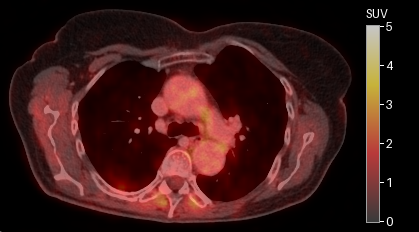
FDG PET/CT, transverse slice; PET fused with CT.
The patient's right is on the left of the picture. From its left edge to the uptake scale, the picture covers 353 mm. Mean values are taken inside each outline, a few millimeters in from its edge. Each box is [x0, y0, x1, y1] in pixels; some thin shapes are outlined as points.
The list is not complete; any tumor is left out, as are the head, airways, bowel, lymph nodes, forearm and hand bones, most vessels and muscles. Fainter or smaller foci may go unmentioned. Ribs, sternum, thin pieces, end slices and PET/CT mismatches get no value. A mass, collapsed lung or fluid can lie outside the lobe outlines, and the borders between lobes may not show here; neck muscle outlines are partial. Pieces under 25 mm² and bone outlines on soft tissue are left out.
Chest.
[{"structure": "lower lobe of the left lung", "location": "[197, 160, 261, 200]", "uptake": "mean SUV 0.8"}, {"structure": "lower lobe of the right lung", "location": "outline 166,148 162,159 155,163 157,168 153,179 144,187 137,190 137,185 120,178 133,174 152,155"}, {"structure": "upper lobe of the left lung", "location": "[195, 46, 287, 179]", "uptake": "mean SUV 0.5"}, {"structure": "upper lobe of the right lung", "location": "[78, 63, 174, 182]", "uptake": "mean SUV 0.6"}, {"structure": "aorta", "location": "[165, 75, 207, 116] and [192, 140, 225, 174]", "uptake": "mean SUV 1.9"}, {"structure": "pulmonary artery", "location": "[206, 111, 231, 145]"}, {"structure": "left paraspinal muscles", "location": "[177, 200, 204, 216]", "uptake": "mean SUV 1.6"}, {"structure": "right paraspinal muscles", "location": "[143, 197, 168, 211]", "uptake": "mean SUV 2.1"}, {"structure": "left scapula", "location": "[279, 132, 313, 187]"}, {"structure": "right scapula", "location": "outline 46,106 58,112 56,121 51,129 51,136 55,144 55,154 68,175 81,185 81,193 79,188 73,182 66,179 57,179 55,177 60,172 61,168 53,151 54,147 48,136 48,130 53,122 53,117 51,114 44,111"}, {"structure": "sternum", "location": "[167, 51, 200, 63]"}, {"structure": "vertebrae (parts of two levels)", "location": "[162, 149, 191, 176] and [140, 181, 170, 202] and [178, 183, 205, 207] and [168, 197, 181, 216]", "uptake": "mean SUV 1.6"}, {"structure": "right ribs", "location": "[86, 69, 104, 88] and [72, 101, 77, 116] and [72, 120, 77, 134] and [77, 140, 84, 157] and outline 94,172 109,186 122,192 136,192 145,188 158,172 161,179 151,191 136,200 129,200 101,190 92,177"}, {"structure": "left ribs", "location": "[232, 41, 250, 51] and [280, 77, 291, 94] and [286, 103, 293, 117] and [285, 129, 288, 143] and [268, 155, 279, 182] and [189, 176, 209, 203]"}]